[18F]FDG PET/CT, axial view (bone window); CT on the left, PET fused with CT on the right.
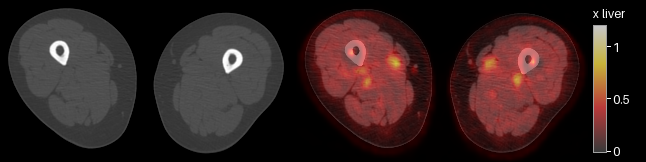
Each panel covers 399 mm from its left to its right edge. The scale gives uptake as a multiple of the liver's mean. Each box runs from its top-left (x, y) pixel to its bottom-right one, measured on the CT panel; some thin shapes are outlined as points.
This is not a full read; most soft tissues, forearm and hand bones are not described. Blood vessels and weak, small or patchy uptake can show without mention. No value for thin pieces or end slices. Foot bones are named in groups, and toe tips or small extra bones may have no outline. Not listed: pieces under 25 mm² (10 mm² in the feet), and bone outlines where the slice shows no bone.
The slice passes through the thighs.
[{"structure": "left femur", "location": "(222, 47) to (243, 73)", "uptake": "mean uptake 0.3 times the liver's"}, {"structure": "right femur", "location": "(49, 39) to (69, 65)", "uptake": "mean uptake 0.3 times the liver's"}]